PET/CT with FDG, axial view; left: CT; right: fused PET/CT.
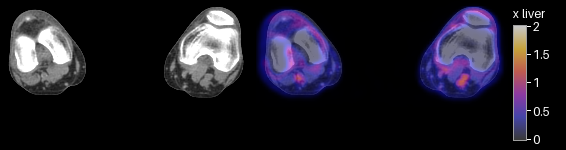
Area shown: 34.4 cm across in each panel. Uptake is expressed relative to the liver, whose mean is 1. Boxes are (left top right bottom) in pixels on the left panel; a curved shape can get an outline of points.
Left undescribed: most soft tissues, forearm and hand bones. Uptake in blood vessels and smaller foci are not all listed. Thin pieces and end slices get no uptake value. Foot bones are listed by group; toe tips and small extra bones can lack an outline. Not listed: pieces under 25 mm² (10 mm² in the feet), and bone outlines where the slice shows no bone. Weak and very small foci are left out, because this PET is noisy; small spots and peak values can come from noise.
At or near the knees.
Structures:
- Left femur: (180 24 238 71); about 0.1 x liver
- Right femur: (14 27 70 71); about 0.2 x liver
- Left kneecap: (208 11 233 25); about 0.2 x liver